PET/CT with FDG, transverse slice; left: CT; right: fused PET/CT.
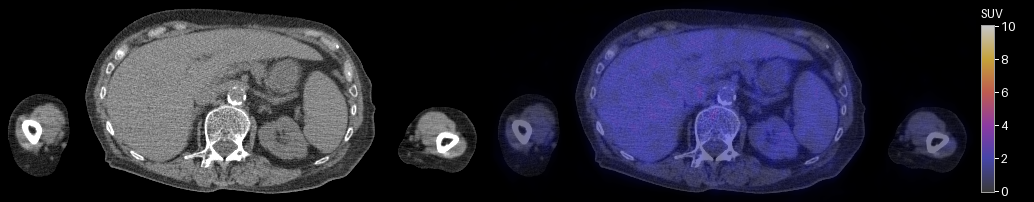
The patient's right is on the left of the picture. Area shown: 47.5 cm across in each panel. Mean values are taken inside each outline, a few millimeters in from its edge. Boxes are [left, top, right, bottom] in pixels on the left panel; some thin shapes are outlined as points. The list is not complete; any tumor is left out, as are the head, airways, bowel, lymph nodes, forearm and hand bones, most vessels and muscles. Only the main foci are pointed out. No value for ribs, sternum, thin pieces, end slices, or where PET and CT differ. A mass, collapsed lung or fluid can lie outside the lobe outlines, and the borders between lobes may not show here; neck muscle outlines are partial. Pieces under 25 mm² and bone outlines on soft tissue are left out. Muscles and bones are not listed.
Abdomen.
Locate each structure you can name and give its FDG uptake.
Structures:
Left adrenal gland: [257, 92, 267, 98]
Right adrenal gland: [192, 105, 200, 120]
Left kidney: [258, 116, 307, 158]; SUVmean about 1.8, similar to the liver
Liver: [106, 29, 317, 160]; SUVmean about 1.9
Pancreas: [238, 61, 268, 86]
Spleen: [303, 72, 347, 152]; SUVmean about 1.8, similar to the liver
Stomach: [269, 59, 297, 92]; SUVmean about 1.6, below the liver
Aorta: [228, 85, 245, 103]; SUVmean about 1.9, similar to the liver
Inferior vena cava: [194, 82, 219, 103]; SUVmean about 2.2, above the liver